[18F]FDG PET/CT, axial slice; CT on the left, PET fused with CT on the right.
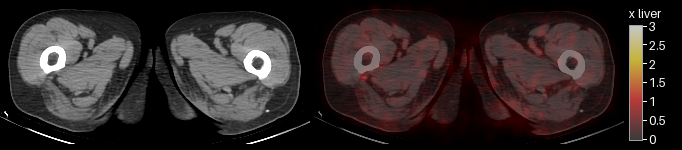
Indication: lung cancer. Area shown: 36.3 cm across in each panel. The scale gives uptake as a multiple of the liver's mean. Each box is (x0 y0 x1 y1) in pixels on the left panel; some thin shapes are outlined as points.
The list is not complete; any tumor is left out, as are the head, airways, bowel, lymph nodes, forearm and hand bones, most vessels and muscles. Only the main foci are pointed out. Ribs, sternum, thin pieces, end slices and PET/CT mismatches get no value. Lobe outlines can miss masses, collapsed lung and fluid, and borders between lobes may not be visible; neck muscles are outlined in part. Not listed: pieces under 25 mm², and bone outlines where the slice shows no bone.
Upper thighs.
[{"structure": "left gluteus maximus", "location": "(212 88 266 119)", "uptake": "mean uptake 0.2 times the liver's"}, {"structure": "right gluteus maximus", "location": "(46 90 88 118)", "uptake": "mean uptake 0.2 times the liver's"}, {"structure": "left femur", "location": "(244 50 270 78)", "uptake": "mean uptake 0.2 times the liver's"}, {"structure": "right femur", "location": "(40 46 65 72)", "uptake": "mean uptake 0.2 times the liver's"}]